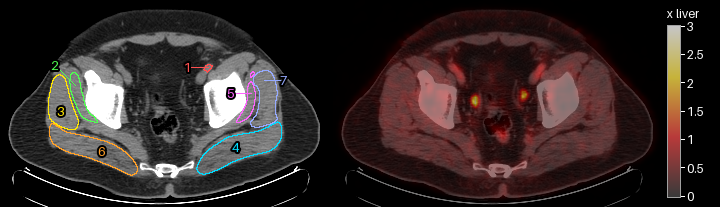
PET/CT with FDG, transverse slice; left: CT; right: fused PET/CT.
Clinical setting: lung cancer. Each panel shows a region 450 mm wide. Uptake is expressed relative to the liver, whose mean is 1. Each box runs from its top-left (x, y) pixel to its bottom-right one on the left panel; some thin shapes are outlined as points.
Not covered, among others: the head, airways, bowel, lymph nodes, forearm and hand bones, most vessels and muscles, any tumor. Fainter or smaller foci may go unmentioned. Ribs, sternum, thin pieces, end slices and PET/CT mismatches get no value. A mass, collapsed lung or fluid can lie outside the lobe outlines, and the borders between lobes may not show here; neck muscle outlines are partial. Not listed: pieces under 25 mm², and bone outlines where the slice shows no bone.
Pelvis.
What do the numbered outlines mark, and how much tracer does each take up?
1: left external iliac or femoral artery
2: right gluteus minimus, mean uptake 0.5 times the liver's
3: right gluteus medius, mean uptake 0.4 times the liver's
4: left gluteus maximus, mean uptake 0.3 times the liver's
5: left gluteus minimus, mean uptake 0.4 times the liver's
6: right gluteus maximus, mean uptake 0.3 times the liver's
7: left gluteus medius, mean uptake 0.3 times the liver's
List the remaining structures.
Right external iliac artery: (116, 65) to (124, 72)
Left external iliac or femoral vein: (196, 70) to (206, 84)
Right external iliac or femoral vein: (122, 71) to (131, 84)
Left iliopsoas: (209, 55) to (246, 78); mean uptake 0.4 times the liver's
Right iliopsoas: (81, 59) to (120, 84); mean uptake 0.4 times the liver's
Left ilium and acetabulum: (204, 73) to (245, 127); mean uptake 0.3 times the liver's
Right ilium and acetabulum: (85, 71) to (122, 128); mean uptake 0.5 times the liver's
Sacrum: (140, 162) to (193, 176)
There is increased uptake outside the named organs at (140, 97) to (143, 104) (peak uptake 2.6 times the liver's mean).